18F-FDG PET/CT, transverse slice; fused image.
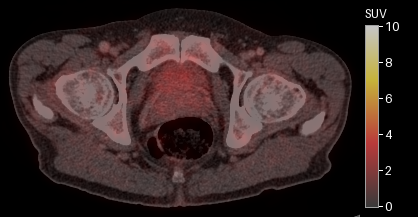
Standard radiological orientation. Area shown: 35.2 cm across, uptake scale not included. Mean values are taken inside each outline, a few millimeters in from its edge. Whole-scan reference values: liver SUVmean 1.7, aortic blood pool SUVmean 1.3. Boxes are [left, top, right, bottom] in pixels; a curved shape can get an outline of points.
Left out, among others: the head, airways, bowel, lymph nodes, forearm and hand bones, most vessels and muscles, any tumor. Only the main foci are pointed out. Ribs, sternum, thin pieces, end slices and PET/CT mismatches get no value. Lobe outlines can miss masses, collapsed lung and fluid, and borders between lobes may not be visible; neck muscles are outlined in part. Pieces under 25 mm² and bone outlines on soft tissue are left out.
Pelvis.
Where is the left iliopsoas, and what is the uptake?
At [263, 53, 289, 72]; SUVmean 0.8.
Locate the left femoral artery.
At [256, 48, 262, 55].
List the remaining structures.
Urinary bladder: [156, 63, 205, 85]; peak SUV 2.6 in this picture
Coccyx or lowest sacrum: [174, 173, 181, 176]
Right gluteus medius: [20, 74, 36, 110]
Right femur: [55, 69, 113, 119] and [34, 97, 52, 119]; SUVmean 0.8
Left femoral vein: [240, 51, 253, 59]
Right iliopsoas: [73, 48, 99, 64]; SUVmean 0.6
Left gluteus maximus: [193, 137, 319, 193]; SUVmean 0.6
Left femur: [243, 73, 306, 123] and [302, 111, 324, 134]; SUVmean 0.7
Right femoral artery: [99, 42, 109, 52]
Right gluteus maximus: [43, 127, 164, 193]; SUVmean 0.5
Right acetabulum, ischium and pubic bone: outline 156,34 176,37 178,56 147,70 133,66 127,71 125,126 130,143 117,143 93,124 93,117 109,111 119,101 119,88 108,68 116,70 141,53; SUVmean 1.1
Right femoral vein: [110, 47, 118, 53]
Left hip bone around the acetabulum: [226, 65, 262, 147]; SUVmean 0.8
Left pubic bone: [182, 36, 222, 72]; SUVmean 1.2